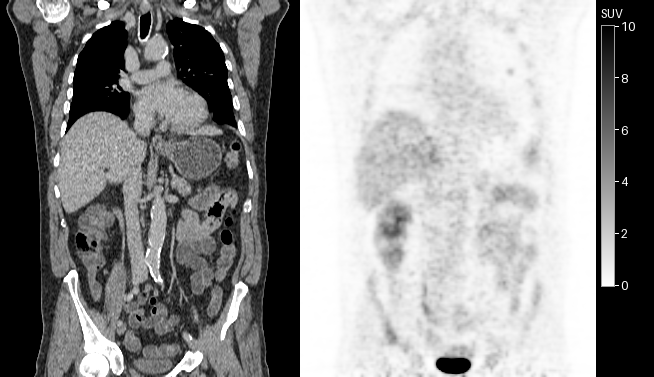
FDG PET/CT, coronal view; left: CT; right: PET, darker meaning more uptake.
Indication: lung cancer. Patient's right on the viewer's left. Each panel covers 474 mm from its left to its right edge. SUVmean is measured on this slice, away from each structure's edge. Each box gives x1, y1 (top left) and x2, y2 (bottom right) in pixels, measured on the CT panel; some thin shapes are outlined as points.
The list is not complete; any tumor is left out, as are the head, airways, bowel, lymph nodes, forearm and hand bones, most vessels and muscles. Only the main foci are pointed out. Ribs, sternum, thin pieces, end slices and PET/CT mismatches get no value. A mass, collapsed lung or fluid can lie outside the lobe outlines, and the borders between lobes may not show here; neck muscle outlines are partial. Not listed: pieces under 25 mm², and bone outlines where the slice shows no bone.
The plane lies in the middle of the trunk.
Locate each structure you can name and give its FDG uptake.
| Structure | Location | Uptake |
|---|---|---|
| urinary bladder | x1=134 y1=358 x2=171 y2=372 | peak over SUV 10, where the scale ends |
| liver | x1=57 y1=111 x2=133 y2=213 and x1=135 y1=141 x2=145 y2=162 and x1=201 y1=128 x2=216 y2=134 | SUVmean about 2.3 |
| right lower lobe | x1=66 y1=92 x2=128 y2=130 | SUVmean about 0.6 |
| right middle lobe | x1=73 y1=81 x2=128 y2=97 | - |
| left upper lobe | x1=167 y1=19 x2=236 y2=125 | SUVmean about 0.4 |
| right upper lobe | x1=73 y1=23 x2=126 y2=83 | SUVmean about 0.4 |
| pancreas | x1=175 y1=176 x2=190 y2=196 | SUVmean about 1.9 |
| stomach | x1=158 y1=137 x2=221 y2=179 | SUVmean about 0.6 |
| myocardium | outline 184,88 196,92 204,99 207,115 196,128 187,132 177,132 168,127 168,120 173,124 186,124 197,115 197,105 191,98 181,93 | SUVmean about 1.3 |
| left atrium | x1=139 y1=83 x2=180 y2=117 | SUVmean about 1.8 |
| right atrium | x1=134 y1=101 x2=152 y2=121 | SUVmean about 1.5 |
| left ventricle | x1=169 y1=94 x2=196 y2=123 | SUVmean about 1.5 |
| aorta | x1=146 y1=186 x2=166 y2=263 and x1=144 y1=38 x2=166 y2=59 | SUVmean about 1.7 |
| left iliac or femoral artery | x1=150 y1=263 x2=162 y2=284 and x1=183 y1=332 x2=192 y2=338 | SUVmean about 1.4 |
| right iliac or femoral artery | x1=126 y1=287 x2=138 y2=301 and x1=117 y1=321 x2=121 y2=325 | - |
| left iliac or femoral vein | x1=186 y1=339 x2=196 y2=348 and x1=140 y1=272 x2=147 y2=280 | - |
| right iliac or femoral vein | x1=132 y1=270 x2=140 y2=282 and x1=117 y1=324 x2=124 y2=335 | SUVmean about 1.9 |
| inferior vena cava | x1=123 y1=113 x2=153 y2=267 | SUVmean about 1.6 |
| portal and splenic vein | x1=170 y1=178 x2=176 y2=187 and x1=104 y1=163 x2=106 y2=166 | - |
| pulmonary artery | x1=131 y1=62 x2=168 y2=83 | SUVmean about 1.4 |
| right gluteus medius | x1=47 y1=285 x2=68 y2=365 | SUVmean about 0.8 |
| left gluteus minimus | x1=237 y1=308 x2=246 y2=320 | - |
| right gluteus minimus | x1=68 y1=300 x2=80 y2=350 | SUVmean about 0.9 |
| left iliopsoas | x1=197 y1=298 x2=232 y2=376 | SUVmean about 0.8 |
| right iliopsoas | x1=80 y1=263 x2=124 y2=338 | SUVmean about 0.9 |
| left hip bone | outline 238,281 242,281 247,290 238,304 235,320 229,324 224,337 220,338 222,326 228,318 233,301 234,287 and x1=165 y1=351 x2=203 y2=376 | SUVmean about 2.0 |
| right hip bone | outline 70,270 75,270 76,272 76,293 84,312 100,332 100,335 112,341 120,351 122,370 119,374 115,374 110,364 106,363 102,357 89,355 85,352 85,339 79,315 73,296 68,288 68,283 63,280 | SUVmean about 2.1 |
| left clavicle | x1=184 y1=0 x2=194 y2=8 | - |
| right clavicle | x1=98 y1=0 x2=108 y2=8 | SUVmean about 0.3 |
| right femur | x1=79 y1=353 x2=108 y2=376 | SUVmean about 0.8 |
| left humerus | x1=227 y1=0 x2=249 y2=12 | SUVmean about 0.6 |
| right humerus | x1=36 y1=0 x2=68 y2=22 | SUVmean about 0.7 |
| right ribs | x1=96 y1=21 x2=109 y2=29 and x1=82 y1=34 x2=91 y2=42 and x1=73 y1=54 x2=76 y2=65 and x1=68 y1=73 x2=72 y2=83 and x1=67 y1=88 x2=72 y2=98 and x1=64 y1=101 x2=69 y2=112 and x1=60 y1=120 x2=65 y2=136 and x1=54 y1=152 x2=58 y2=164 and x1=55 y1=186 x2=58 y2=196 and x1=61 y1=219 x2=64 y2=226 | - |
| left ribs | x1=183 y1=19 x2=197 y2=23 and x1=205 y1=26 x2=213 y2=33 and x1=220 y1=43 x2=227 y2=52 and x1=226 y1=60 x2=230 y2=70 and x1=228 y1=79 x2=232 y2=87 and x1=233 y1=96 x2=238 y2=108 and x1=238 y1=120 x2=244 y2=134 and x1=247 y1=161 x2=251 y2=177 and x1=244 y1=199 x2=250 y2=211 | - |
There is increased uptake outside the named organs at x1=88 y1=248 x2=100 y2=260 and x1=124 y1=306 x2=127 y2=312 (highest among them: peak SUV 5.1 in this picture). Uptake is also increased at x1=79 y1=204 x2=108 y2=239 and x1=196 y1=197 x2=199 y2=200 (highest among them: peak SUV 7.2 in this picture).